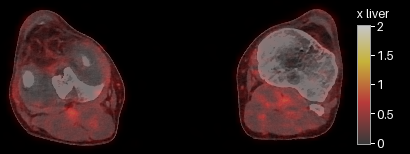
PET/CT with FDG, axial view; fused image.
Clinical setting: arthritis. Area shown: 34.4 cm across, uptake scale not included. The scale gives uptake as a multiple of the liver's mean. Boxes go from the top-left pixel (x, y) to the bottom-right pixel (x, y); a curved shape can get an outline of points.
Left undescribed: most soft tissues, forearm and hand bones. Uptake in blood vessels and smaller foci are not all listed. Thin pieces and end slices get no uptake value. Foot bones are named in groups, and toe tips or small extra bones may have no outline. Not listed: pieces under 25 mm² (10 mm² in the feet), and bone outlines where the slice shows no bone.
Level of the knees.
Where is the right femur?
At (21, 65) to (42, 93) and (75, 48) to (100, 71).
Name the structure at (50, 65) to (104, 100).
Right tibia, mean uptake 0.1 times the liver's.
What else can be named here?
Left tibia: (256, 28) to (338, 100); mean uptake 0.1 times the liver's
Left fibula: (310, 103) to (324, 114)